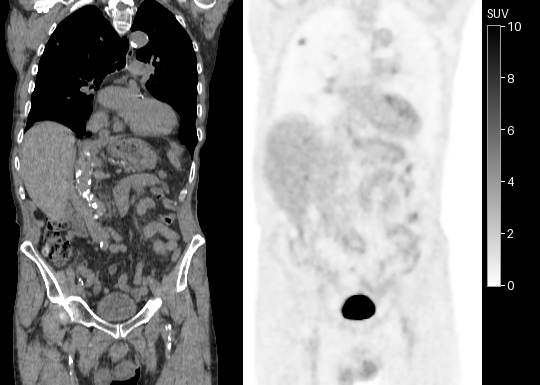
18F-FDG PET/CT, coronal view; CT on the left, PET in inverted gray scale on the right.
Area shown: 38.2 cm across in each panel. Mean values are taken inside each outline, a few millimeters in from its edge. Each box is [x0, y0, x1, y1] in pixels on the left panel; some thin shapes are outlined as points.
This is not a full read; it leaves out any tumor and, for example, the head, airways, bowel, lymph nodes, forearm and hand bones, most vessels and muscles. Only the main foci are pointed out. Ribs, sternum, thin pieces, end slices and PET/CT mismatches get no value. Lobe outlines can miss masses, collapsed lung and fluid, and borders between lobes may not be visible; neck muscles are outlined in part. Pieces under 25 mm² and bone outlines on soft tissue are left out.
The plane lies in the middle of the trunk.
[{"structure": "urinary bladder", "location": "[97, 294, 135, 321]", "uptake": "peak above SUV 10, the top of the scale"}, {"structure": "liver", "location": "[20, 121, 75, 219]", "uptake": "SUVmean 2.5"}, {"structure": "left lower lobe", "location": "[189, 149, 192, 154]"}, {"structure": "right lower lobe", "location": "[24, 72, 94, 134]", "uptake": "SUVmean 0.5, well below the liver"}, {"structure": "right middle lobe", "location": "[54, 77, 67, 82] and [36, 77, 49, 78]"}, {"structure": "left upper lobe", "location": "[130, 0, 196, 148]", "uptake": "SUVmean 0.5, well below the liver"}, {"structure": "right upper lobe", "location": "[36, 5, 127, 78]", "uptake": "SUVmean 0.4, well below the liver"}, {"structure": "pancreas", "location": "[122, 163, 141, 173]", "uptake": "SUVmean 1.5, below the liver"}, {"structure": "spleen", "location": "[167, 149, 179, 168]"}, {"structure": "stomach", "location": "[107, 139, 157, 168]", "uptake": "SUVmean 2.1, below the liver"}, {"structure": "myocardium", "location": "outline 145,97 159,98 173,109 176,116 176,126 171,133 163,136 141,136 140,134 131,133 125,126 124,121 126,120 134,128 145,130 146,132 155,132 156,130 162,130 169,124 170,118 167,111 160,104 142,101", "uptake": "SUVmean 2.4, similar to the liver"}, {"structure": "left atrium", "location": "[99, 86, 140, 117]", "uptake": "SUVmean 2.0, below the liver"}, {"structure": "right atrium", "location": "[97, 111, 105, 120]"}, {"structure": "left ventricle", "location": "[126, 102, 169, 131]", "uptake": "SUVmean 2.4, similar to the liver"}, {"structure": "aorta", "location": "[76, 151, 96, 205] and [130, 32, 148, 46]", "uptake": "SUVmean 2.1, below the liver"}, {"structure": "left common iliac artery", "location": "[109, 229, 121, 240]"}, {"structure": "left external iliac artery", "location": "[150, 280, 155, 282]"}, {"structure": "right common iliac artery", "location": "[100, 239, 107, 249]"}, {"structure": "right iliac artery", "location": "[78, 280, 82, 284]"}, {"structure": "left external iliac or femoral vein", "location": "[149, 283, 155, 296]"}, {"structure": "left common iliac vein", "location": "[102, 232, 108, 238]"}, {"structure": "right common iliac vein", "location": "[92, 234, 100, 242]"}, {"structure": "right iliac vein", "location": "[76, 285, 83, 294]"}, {"structure": "inferior vena cava", "location": "outline 71,155 74,155 71,167 73,187 78,198 82,200 96,223 96,228 88,228 83,218 76,212 67,194 67,185 65,184 67,176 65,172 and [86, 113, 107, 133]", "uptake": "SUVmean 1.9, below the liver"}, {"structure": "portal and splenic vein", "location": "[116, 169, 120, 173]"}, {"structure": "pulmonary artery", "location": "[130, 63, 144, 75]", "uptake": "SUVmean 2.1, below the liver"}, {"structure": "left gluteus medius", "location": "[197, 274, 200, 280]"}, {"structure": "right gluteus medius", "location": "[17, 269, 30, 315]", "uptake": "SUVmean 0.7"}, {"structure": "left gluteus minimus", "location": "[189, 257, 199, 287]", "uptake": "SUVmean 0.8"}, {"structure": "right gluteus minimus", "location": "[28, 258, 42, 308]", "uptake": "SUVmean 0.7"}, {"structure": "left iliopsoas", "location": "[156, 260, 187, 322]", "uptake": "SUVmean 0.9"}, {"structure": "right iliopsoas", "location": "[46, 264, 75, 296] and [45, 323, 63, 342]", "uptake": "SUVmean 0.8"}, {"structure": "left pubic bone", "location": "outline 156,299 159,299 160,305 147,321 132,328 125,337 120,337 120,325 137,315 148,301 155,301", "uptake": "SUVmean 1.3"}, {"structure": "left ilium", "location": "outline 196,234 202,237 203,242 193,251 190,257 185,286 180,291 177,291 180,267", "uptake": "SUVmean 1.1"}, {"structure": "right hip bone", "location": "outline 24,241 28,241 31,244 34,252 52,274 63,298 79,297 94,315 104,322 116,325 118,331 116,338 95,326 86,326 81,322 71,321 63,306 48,298 45,281 38,265 21,250 21,244", "uptake": "SUVmean 1.1"}, {"structure": "right femur", "location": "[59, 313, 65, 317]"}, {"structure": "left humerus", "location": "[194, 0, 214, 8]", "uptake": "SUVmean 1.2"}, {"structure": "right humerus", "location": "[32, 0, 43, 3]"}, {"structure": "left scapula", "location": "[179, 0, 184, 1]"}, {"structure": "right scapula", "location": "[34, 0, 72, 13]", "uptake": "SUVmean 1.1"}, {"structure": "vertebrae (parts of three levels)", "location": "[108, 0, 118, 6] and [122, 0, 132, 4] and [111, 5, 130, 27] and [114, 25, 127, 32]", "uptake": "SUVmean 1.8"}, {"structure": "right ribs", "location": "[70, 0, 91, 11] and [106, 7, 110, 15] and [48, 25, 55, 34] and [37, 46, 43, 55] and [32, 65, 36, 75] and [28, 81, 33, 92] and [24, 102, 30, 115] and [18, 130, 22, 143] and [15, 156, 18, 170]"}, {"structure": "left ribs", "location": "[175, 18, 184, 27] and [193, 42, 196, 50] and [197, 65, 200, 73] and [197, 83, 201, 94] and [196, 105, 201, 117] and [196, 128, 201, 141] and [189, 163, 193, 182]"}]